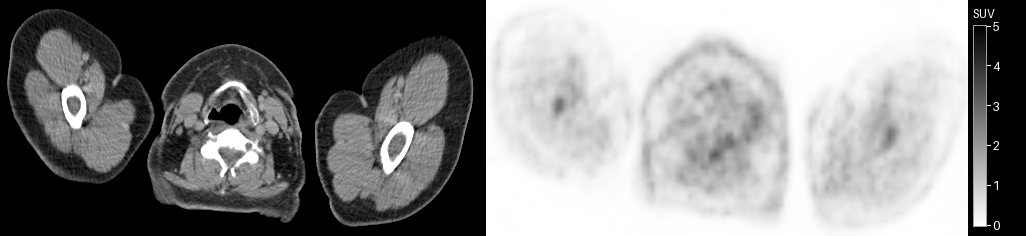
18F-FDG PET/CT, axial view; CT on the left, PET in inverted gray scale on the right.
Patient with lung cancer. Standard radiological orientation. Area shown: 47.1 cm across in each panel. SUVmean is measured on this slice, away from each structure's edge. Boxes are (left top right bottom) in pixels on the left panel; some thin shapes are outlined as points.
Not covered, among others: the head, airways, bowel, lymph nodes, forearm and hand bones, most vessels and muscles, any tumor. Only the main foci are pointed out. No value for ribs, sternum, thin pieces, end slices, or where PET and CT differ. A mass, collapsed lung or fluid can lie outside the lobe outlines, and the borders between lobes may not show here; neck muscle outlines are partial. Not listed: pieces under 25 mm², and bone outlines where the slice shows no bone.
Level of the middle cervical spine.
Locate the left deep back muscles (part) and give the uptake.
At (235 166 257 186); SUVmean about 1.3.
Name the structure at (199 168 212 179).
Right deep back muscles (part).
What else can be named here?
Right humerus: (62 83 85 127); SUVmean about 1.7
Cervical vertebrae (parts of two levels): outline 226,130 237,130 252,142 257,140 257,147 261,150 256,150 249,141 245,143 245,149 218,145 215,150 226,165 221,176 219,160 202,155 201,148 207,142 218,141 209,133 217,136 and (246 153 255 158) and (236 154 257 164); SUVmean about 2.0
Left humerus: (381 120 413 172); SUVmean about 1.6